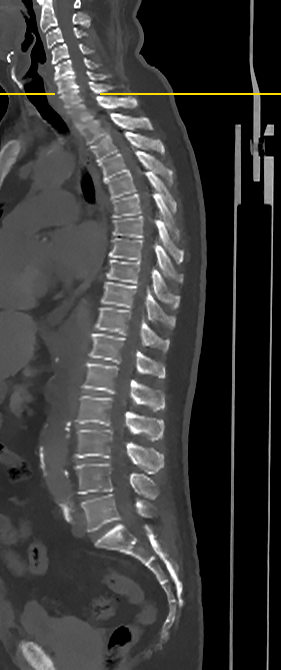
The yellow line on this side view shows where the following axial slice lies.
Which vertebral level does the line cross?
Level: C7.
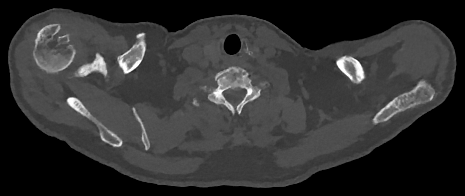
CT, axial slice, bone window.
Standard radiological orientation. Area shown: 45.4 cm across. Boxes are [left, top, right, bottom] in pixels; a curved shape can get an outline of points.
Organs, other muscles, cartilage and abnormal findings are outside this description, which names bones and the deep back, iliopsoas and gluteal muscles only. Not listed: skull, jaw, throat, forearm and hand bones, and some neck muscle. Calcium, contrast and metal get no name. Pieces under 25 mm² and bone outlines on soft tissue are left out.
Anatomy:
- C7 vertebra: [205, 71, 268, 110]
- Part of T1: [191, 96, 205, 107]
- Left clavicle: [334, 55, 365, 81]
- Right clavicle: [117, 30, 150, 72]
- Right humerus: [31, 22, 76, 75]
- Left scapula: outline 420,87 431,93 429,100 400,110 376,126 369,126 370,119 390,101
- Right scapula: [65, 44, 110, 80] and outline 69,98 81,99 103,125 121,137 124,141 122,147 106,144 99,125 72,109 68,104 and [134, 114, 148, 149]
- Left deep back muscles (part): [244, 103, 273, 138]
- Right deep back muscles (part): [199, 108, 229, 141]